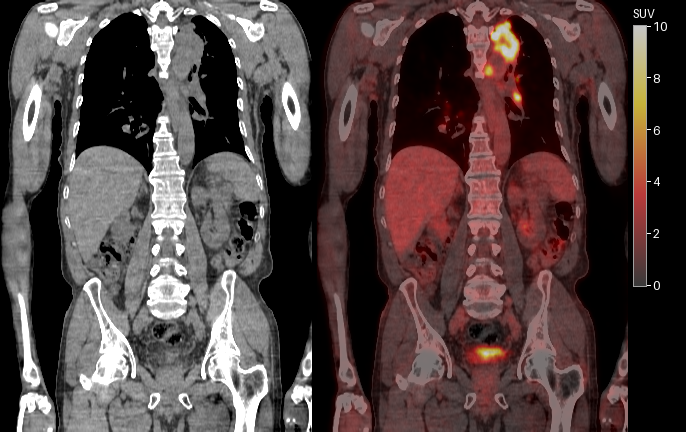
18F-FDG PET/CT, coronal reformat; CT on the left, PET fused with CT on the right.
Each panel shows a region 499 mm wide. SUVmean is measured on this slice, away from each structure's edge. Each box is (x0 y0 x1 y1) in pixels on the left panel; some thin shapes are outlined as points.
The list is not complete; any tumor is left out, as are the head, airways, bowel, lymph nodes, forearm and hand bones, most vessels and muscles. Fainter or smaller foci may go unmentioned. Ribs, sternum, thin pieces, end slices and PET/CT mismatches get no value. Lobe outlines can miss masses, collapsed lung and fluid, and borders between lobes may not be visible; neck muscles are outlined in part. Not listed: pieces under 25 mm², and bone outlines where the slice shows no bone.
The plane lies in the middle of the trunk.
[{"structure": "right adrenal gland", "location": "(138 181 146 194)"}, {"structure": "left kidney", "location": "(200 204 229 248) and (191 188 208 206)"}, {"structure": "right kidney", "location": "(112 212 129 236)"}, {"structure": "liver", "location": "(68 146 142 261)", "uptake": "SUVmean 2.5"}, {"structure": "left lower lobe", "location": "(192 109 248 166)", "uptake": "SUVmean 0.8"}, {"structure": "right lower lobe", "location": "outline 155,81 161,99 158,102 159,108 154,118 151,137 151,166 148,173 143,163 133,155 126,150 112,147 111,145 92,145 91,147 83,148 76,155 77,137 85,137 94,133 106,133 108,131 107,128 126,116 132,107 141,103 141,100 154,85", "uptake": "SUVmean 0.9"}, {"structure": "right middle lobe", "location": "(77 128 88 136) and (100 130 107 132)"}, {"structure": "left upper lobe", "location": "(193 16 238 129)", "uptake": "SUVmean 0.5"}, {"structure": "right upper lobe", "location": "(80 12 154 134)", "uptake": "SUVmean 0.3"}, {"structure": "spleen", "location": "(206 153 257 199)", "uptake": "SUVmean 2.1"}, {"structure": "stomach", "location": "(208 165 213 171)"}, {"structure": "aorta", "location": "(177 105 194 164) and (171 44 192 80)", "uptake": "SUVmean 2.0 outside the focus"}, {"structure": "left iliac vein", "location": "(188 309 203 338)", "uptake": "SUVmean 1.7"}, {"structure": "right iliac vein", "location": "(133 309 146 334)", "uptake": "SUVmean 1.7"}, {"structure": "pulmonary artery", "location": "outline 190,84 193,84 197,90 203,93 205,98 204,104 200,103 196,91 191,89", "uptake": "no mean, as the focus overlaps it"}, {"structure": "left deep back muscles", "location": "(169 0 179 4)"}, {"structure": "right deep back muscles", "location": "(143 0 153 6)"}, {"structure": "left gluteus medius", "location": "(235 281 268 359)", "uptake": "SUVmean 0.8"}, {"structure": "right gluteus medius", "location": "(65 293 90 373)", "uptake": "SUVmean 0.8"}, {"structure": "left gluteus minimus", "location": "outline 233,313 236,316 237,326 242,338 252,353 251,363 247,363 245,356 236,343 231,324", "uptake": "SUVmean 1.0"}, {"structure": "right gluteus minimus", "location": "(80 313 100 363)", "uptake": "SUVmean 0.7"}, {"structure": "left psoas", "location": "(185 209 206 303)", "uptake": "SUVmean 0.7"}, {"structure": "left iliopsoas", "location": "(208 284 224 322)", "uptake": "SUVmean 0.8"}, {"structure": "right iliopsoas", "location": "outline 149,211 148,222 150,229 142,294 128,320 125,333 121,333 105,312 101,297 102,293 104,293 115,307 121,311 125,308 127,269 129,268 134,244 and (101 390 109 399)", "uptake": "SUVmean 0.7"}, {"structure": "left ilium and acetabulum", "location": "outline 225,270 233,270 235,274 233,298 229,310 232,340 239,354 236,357 232,355 214,357 204,369 205,377 202,378 200,371 210,343 211,328 225,305 226,293 221,285", "uptake": "SUVmean 1.0"}, {"structure": "left inferior pubic (ischiopubic) ramus", "location": "(178 393 190 408)", "uptake": "SUVmean 0.8"}, {"structure": "right ilium and acetabulum", "location": "outline 92,277 96,277 100,283 99,298 104,312 128,342 134,360 134,377 131,377 130,367 120,357 102,355 99,352 102,340 99,320 87,293 83,289 84,284", "uptake": "SUVmean 1.1"}, {"structure": "right pubic bone", "location": "(148 393 159 408)", "uptake": "SUVmean 0.7"}, {"structure": "sacrum", "location": "(151 309 183 319)"}, {"structure": "left femur", "location": "(208 353 267 431)", "uptake": "SUVmean 0.5"}, {"structure": "right femur", "location": "(80 353 127 389)", "uptake": "SUVmean 0.3"}, {"structure": "left humerus", "location": "(282 83 299 129)", "uptake": "SUVmean 0.5"}, {"structure": "right humerus", "location": "(23 84 40 141) and (45 21 57 38)", "uptake": "SUVmean 0.5"}, {"structure": "left scapula", "location": "(230 16 262 41) and (260 0 276 11)", "uptake": "SUVmean 1.0"}, {"structure": "right scapula", "location": "(57 18 86 45) and (38 4 56 15)", "uptake": "SUVmean 0.9"}, {"structure": "vertebrae (parts of 14 levels)", "location": "(150 2 171 11) and (166 7 182 20) and (141 9 156 22) and (152 26 157 29) and (152 30 173 46) and (152 47 171 60) and (158 61 168 75) and (154 121 170 136) and (153 139 175 155) and (150 156 183 176) and (150 177 184 197) and (151 198 185 217) and (152 220 182 240) and (152 244 158 254) and (175 244 183 254) and (161 258 168 261) and (174 263 185 275) and (150 265 159 275) and (152 274 174 282) and (147 283 189 305)", "uptake": "SUVmean 1.8"}, {"structure": "right ribs", "location": "(133 9 140 15) and (99 19 108 27) and (147 26 150 34) and (87 39 90 45) and (80 56 85 64) and (78 74 82 83) and (76 97 81 108) and (73 123 78 136) and (69 155 74 171) and (63 186 67 197) and (65 218 69 227)"}, {"structure": "left ribs", "location": "(183 7 193 13) and (207 16 219 25) and (172 26 176 32) and (229 39 234 48) and (235 58 239 67) and (237 79 242 89) and (237 100 242 110) and (239 121 245 136) and (245 148 252 162) and (257 176 261 189) and (260 207 263 217) and (255 234 259 240)"}]
Increased uptake in the chest, left of the midline, next to the left upper lobe and the aorta covers (174 19 203 62) (peak above SUV 10, the top of the scale). A focus of increased uptake lies in the pulmonary artery, at (197 91 204 103); peak above SUV 10, the top of the scale. There is a focus of increased uptake at the edge of the aorta (peak SUV 8.1 in this picture), at (166 63 176 76). There is a focus of increased uptake in the chest, left of the midline, next to the left upper lobe (peak SUV 5.7 in this picture), at (198 76 203 82).
Further areas of uptake in the abdomen or pelvis: (158 346 188 361); peak above SUV 10, the top of the scale.